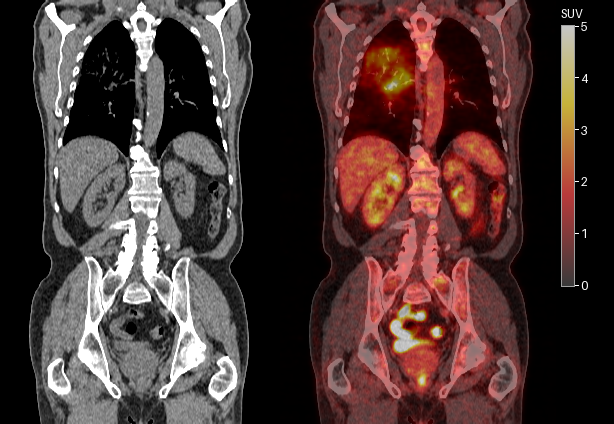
PET/CT with FDG, coronal view; CT on the left, PET fused with CT on the right.
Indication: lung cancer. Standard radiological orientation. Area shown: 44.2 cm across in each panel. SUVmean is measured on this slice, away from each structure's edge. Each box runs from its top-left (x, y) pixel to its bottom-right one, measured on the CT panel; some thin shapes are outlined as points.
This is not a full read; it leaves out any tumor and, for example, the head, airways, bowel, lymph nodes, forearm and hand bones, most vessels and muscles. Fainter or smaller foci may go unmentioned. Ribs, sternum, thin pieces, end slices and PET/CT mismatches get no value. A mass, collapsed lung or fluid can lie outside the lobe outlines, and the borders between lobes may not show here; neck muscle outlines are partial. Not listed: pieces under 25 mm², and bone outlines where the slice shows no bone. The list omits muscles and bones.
The plane lies in the back part of the trunk.
Bladder, (114, 340) to (152, 355), peak above the display maximum of SUV 5. Left kidney (163, 159) to (195, 217): mean SUV 2.4. Right kidney (82, 163) to (124, 226): mean SUV 2.7. The liver is at (58, 137) to (117, 211), mean SUV 2.0. The lower lobe of the left lung is at (155, 32) to (221, 157), mean SUV 0.5. Lower lobe of the right lung (63, 81) to (133, 153) and (128, 64) to (133, 74): mean SUV 0.7. Upper lobe of the left lung: outline (166, 19) (180, 24) (191, 34) (203, 56) (203, 61) (197, 53) (197, 45) (193, 40) (175, 37) (165, 31) (157, 31) (161, 23). Upper lobe of the right lung (79, 23) to (134, 87) and outline (114, 60) (114, 63) (116, 65) (114, 65) (111, 70) (108, 71) (110, 76) (108, 78) (100, 80) (102, 76) (101, 73) (105, 73) (109, 68) (109, 62) (111, 64): mean SUV 1.1. Spleen (173, 133) to (224, 173): mean SUV 1.9. Aorta (143, 58) to (164, 145): mean SUV 1.8.
Increased uptake in or close to the bladder lies at (111, 321) to (139, 352); peak above the display maximum of SUV 5. On PET there is increased uptake at (173, 189) to (176, 194), in or next to the left kidney (SUV up to 4.4 here). Increased uptake in or close to the right kidney lies at (109, 174) to (118, 181); peak above the display maximum of SUV 5.
There is a focus of increased uptake in the right lung field, in or next to the lower lobe of the right lung (peak above the display maximum of SUV 5), at (103, 68) to (131, 93). There is a focus of increased uptake in the chest, right of the midline, next to the upper lobe of the right lung (SUV up to 3.6 here), at (99, 49) to (116, 68). There is a focus of increased uptake in the chest, right of the midline, next to the upper lobe of the right lung (SUV up to 3.0 here), at (92, 53) to (93, 59).
There is increased uptake outside the named organs at (139, 377) to (143, 384) (peak above the display maximum of SUV 5). Uptake is also increased at (118, 306) to (144, 320) and (152, 328) to (160, 335) (highest among them: peak above the display maximum of SUV 5).